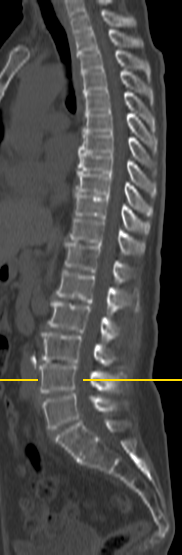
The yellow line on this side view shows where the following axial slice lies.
Level: L4.
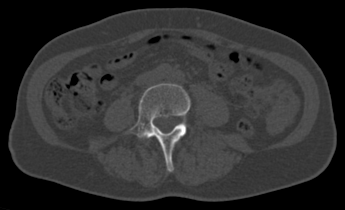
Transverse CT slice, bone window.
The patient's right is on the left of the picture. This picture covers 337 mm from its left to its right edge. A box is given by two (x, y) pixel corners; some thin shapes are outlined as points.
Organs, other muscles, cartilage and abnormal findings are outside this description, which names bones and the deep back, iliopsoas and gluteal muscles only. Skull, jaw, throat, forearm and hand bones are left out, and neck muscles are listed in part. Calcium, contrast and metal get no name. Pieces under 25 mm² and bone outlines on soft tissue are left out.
L4 vertebra: (127, 83)-(191, 171). The left deep back muscles are at (176, 137)-(232, 183). The right deep back muscles are at (104, 143)-(163, 183). The left psoas is at (192, 84)-(227, 125). Right psoas at (105, 93)-(132, 129).